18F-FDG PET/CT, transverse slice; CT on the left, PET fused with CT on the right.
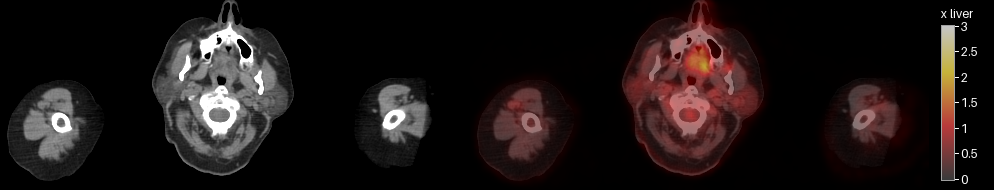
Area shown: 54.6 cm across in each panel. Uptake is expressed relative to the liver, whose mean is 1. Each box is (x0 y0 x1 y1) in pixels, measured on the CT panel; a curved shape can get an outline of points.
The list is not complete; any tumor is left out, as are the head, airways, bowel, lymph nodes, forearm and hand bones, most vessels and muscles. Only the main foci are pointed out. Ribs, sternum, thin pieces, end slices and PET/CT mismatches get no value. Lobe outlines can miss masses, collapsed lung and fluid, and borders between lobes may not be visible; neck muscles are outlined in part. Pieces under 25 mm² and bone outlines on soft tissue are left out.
Level of the upper cervical spine.
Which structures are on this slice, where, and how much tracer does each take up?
Left humerus (383 110 405 128): mean uptake 0.3 times the liver's. Right humerus (51 113 70 132): mean uptake 0.4 times the liver's. Cervical vertebrae (parts of two levels): (216 86 226 92) and (200 93 212 105) and (203 95 237 135) and (189 96 193 100).
Focal uptake at the level of the upper neck, left of the midline, in front of the spine, at (219 50 239 72): peak uptake 2.0 times the liver's mean.